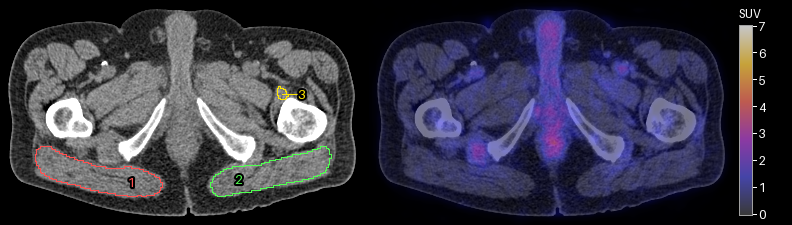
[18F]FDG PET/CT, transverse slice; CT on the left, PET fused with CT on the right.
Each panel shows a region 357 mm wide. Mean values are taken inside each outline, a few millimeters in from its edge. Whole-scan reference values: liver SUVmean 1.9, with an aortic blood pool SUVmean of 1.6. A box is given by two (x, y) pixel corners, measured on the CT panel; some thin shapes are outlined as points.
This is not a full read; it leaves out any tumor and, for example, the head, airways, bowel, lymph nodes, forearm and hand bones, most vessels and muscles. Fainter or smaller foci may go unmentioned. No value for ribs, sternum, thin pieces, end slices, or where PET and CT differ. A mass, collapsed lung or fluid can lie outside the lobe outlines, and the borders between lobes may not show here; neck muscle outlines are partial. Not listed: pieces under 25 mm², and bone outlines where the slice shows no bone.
Pelvis.
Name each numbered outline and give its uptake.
1: right gluteus maximus, mean SUV 0.6
2: left gluteus maximus, mean SUV 0.6
3: left iliopsoas muscle
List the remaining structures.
Left ischiopubic ramus and ischium: outline (197, 99) (202, 100) (214, 118) (232, 133) (252, 137) (254, 148) (249, 158) (241, 161) (229, 155) (201, 116); mean SUV 0.8
Right ischiopubic ramus and ischium: outline (163, 99) (162, 115) (151, 135) (136, 155) (124, 158) (118, 146) (140, 132); mean SUV 0.7
Left femur: (277, 98)-(327, 143); mean SUV 0.7
Right femur: (46, 98)-(91, 137); mean SUV 0.8